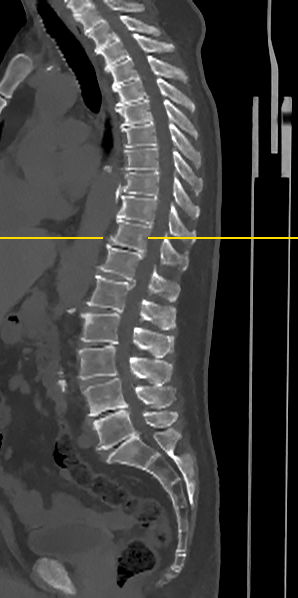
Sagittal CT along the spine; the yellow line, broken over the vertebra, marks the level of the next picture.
Level: T11.
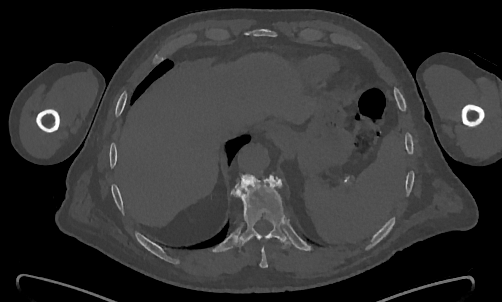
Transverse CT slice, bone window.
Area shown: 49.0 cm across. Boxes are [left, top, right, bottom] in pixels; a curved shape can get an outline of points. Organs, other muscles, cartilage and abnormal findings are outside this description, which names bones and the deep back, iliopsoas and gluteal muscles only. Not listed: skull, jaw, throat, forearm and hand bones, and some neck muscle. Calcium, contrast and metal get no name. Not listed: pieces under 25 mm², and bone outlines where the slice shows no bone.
[{"structure": "part of T10", "location": "[259, 247, 267, 267]"}, {"structure": "T11 vertebra", "location": "[231, 174, 289, 247]"}, {"structure": "left 7th rib", "location": "[395, 88, 406, 110]"}, {"structure": "left 8th rib", "location": "[405, 133, 412, 153]"}, {"structure": "left 9th rib", "location": "[405, 171, 414, 196]"}, {"structure": "left 10th rib", "location": "[365, 217, 394, 249]"}, {"structure": "left 11th rib", "location": "[285, 222, 310, 250]"}, {"structure": "right 6th rib", "location": "[153, 54, 163, 62]"}, {"structure": "right 7th rib", "location": "[114, 91, 126, 116]"}, {"structure": "right 8th rib", "location": "[110, 143, 116, 169]"}, {"structure": "right 9th rib", "location": "[111, 185, 124, 215]"}, {"structure": "right 10th rib", "location": "outline 136,233 158,245 171,259 178,259 178,263 170,263 148,250 137,239"}, {"structure": "right 11th rib", "location": "[206, 237, 234, 254]"}, {"structure": "sternum", "location": "[248, 29, 275, 36]"}, {"structure": "left humerus", "location": "[461, 103, 485, 126]"}, {"structure": "right humerus", "location": "[36, 107, 59, 132]"}, {"structure": "left deep back muscles", "location": "[268, 244, 327, 273]"}, {"structure": "right deep back muscles", "location": "[196, 244, 258, 273]"}]